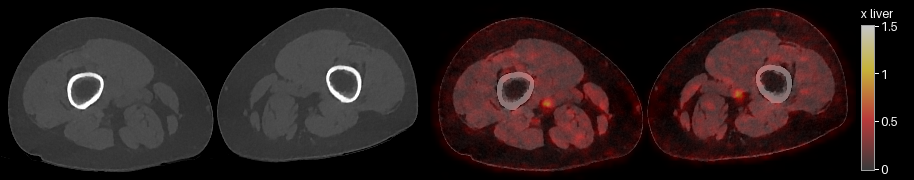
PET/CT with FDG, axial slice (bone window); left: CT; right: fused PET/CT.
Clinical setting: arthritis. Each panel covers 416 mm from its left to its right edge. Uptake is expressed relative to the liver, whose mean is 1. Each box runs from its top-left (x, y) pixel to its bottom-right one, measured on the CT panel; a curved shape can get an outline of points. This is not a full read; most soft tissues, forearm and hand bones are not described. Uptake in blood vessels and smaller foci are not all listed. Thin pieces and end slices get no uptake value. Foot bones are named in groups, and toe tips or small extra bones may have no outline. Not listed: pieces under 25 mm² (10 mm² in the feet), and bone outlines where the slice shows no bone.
Thighs.
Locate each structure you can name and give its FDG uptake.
Left femur (326, 64) to (361, 103): mean uptake 0.1 times the liver's. Right femur, (66, 70) to (103, 109), mean uptake 0.1 times the liver's.